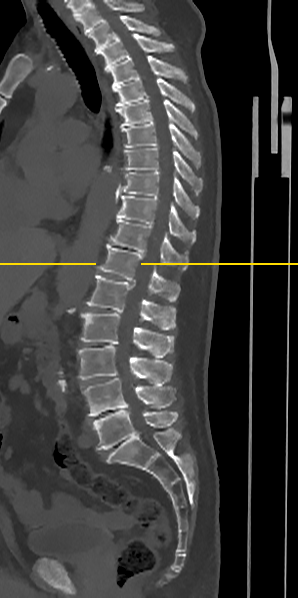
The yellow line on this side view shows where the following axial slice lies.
The slice is at T12.
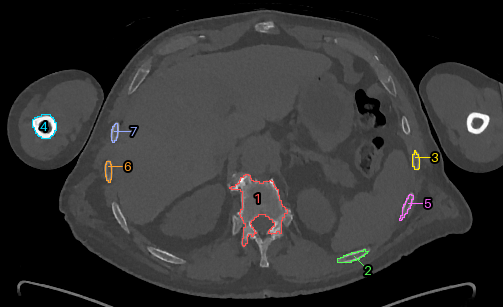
Axial CT, bone window.
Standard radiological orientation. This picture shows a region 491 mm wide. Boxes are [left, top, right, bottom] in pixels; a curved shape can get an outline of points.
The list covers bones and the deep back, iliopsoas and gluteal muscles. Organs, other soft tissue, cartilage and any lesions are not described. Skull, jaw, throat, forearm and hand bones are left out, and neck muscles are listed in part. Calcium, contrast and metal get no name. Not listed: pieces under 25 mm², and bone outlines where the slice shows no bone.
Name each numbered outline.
1: T12 vertebra
2: left 11th rib
3: left 9th rib
4: right humerus
5: left 10th rib
6: right 9th rib
7: right 8th rib
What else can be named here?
Part of T11: outline 272,234 281,234 281,236 272,240 267,247 265,257 268,265 262,266 260,265 262,255 259,246 251,237 254,235 265,240 270,238
Left 7th rib: [380, 77, 396, 96]
Left 8th rib: [402, 117, 410, 134]
Left 12th rib: [286, 220, 291, 227]
Right 7th rib: [128, 66, 148, 93]
Right 10th rib: [112, 203, 128, 233]
Right 11th rib: [148, 247, 185, 263]
Right 12th rib: [230, 219, 240, 236]
Left humerus: [467, 111, 490, 133]
Left deep back muscles: [271, 243, 330, 277]
Right deep back muscles: [192, 244, 256, 277]